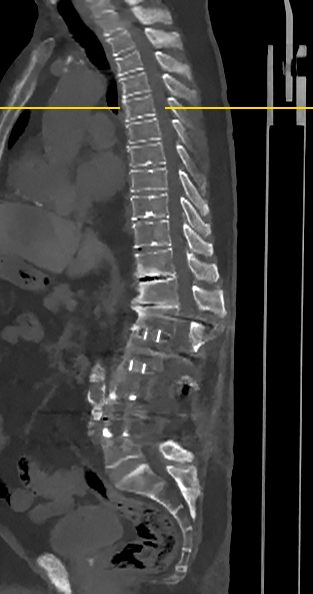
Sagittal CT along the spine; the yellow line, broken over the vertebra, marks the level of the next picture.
Level: T5.
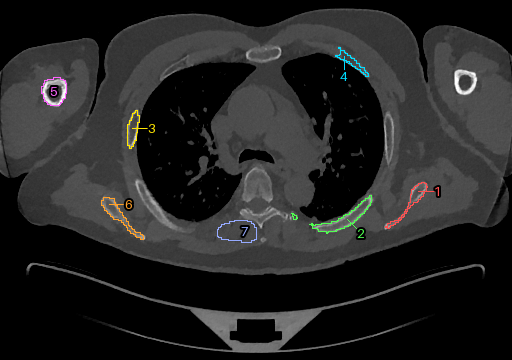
Axial CT, bone window.
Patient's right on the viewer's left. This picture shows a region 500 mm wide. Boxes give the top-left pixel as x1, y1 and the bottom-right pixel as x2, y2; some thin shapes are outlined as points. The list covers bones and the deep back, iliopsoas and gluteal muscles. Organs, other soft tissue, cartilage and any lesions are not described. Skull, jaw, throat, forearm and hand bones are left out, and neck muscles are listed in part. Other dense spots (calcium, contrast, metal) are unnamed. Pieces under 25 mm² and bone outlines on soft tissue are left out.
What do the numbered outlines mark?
1: left scapula
2: left rib 5
3: right rib 4
4: left rib 3
5: right humerus
6: right scapula
7: right paraspinal muscles
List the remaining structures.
T5: x1=241 y1=168 x2=274 y2=202 and x1=239 y1=208 x2=278 y2=228
Left rib 4: x1=385 y1=112 x2=393 y2=166
Right rib 3: x1=160 y1=55 x2=191 y2=80
Right rib 5: outline 137,180 145,186 166,219 185,231 171,228 158,220 141,199 135,185
Sternum: x1=245 y1=45 x2=281 y2=62
Left humerus: x1=454 y1=68 x2=478 y2=95
Left paraspinal muscles: x1=266 y1=220 x2=305 y2=242